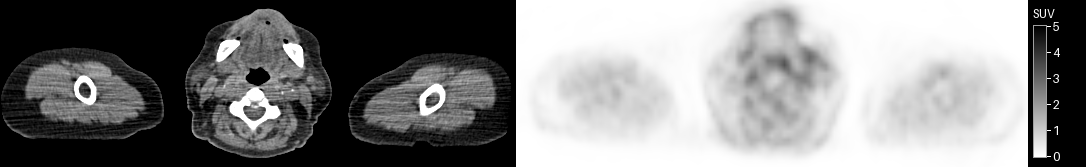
FDG PET/CT, axial view; left: CT; right: PET, darker meaning more uptake.
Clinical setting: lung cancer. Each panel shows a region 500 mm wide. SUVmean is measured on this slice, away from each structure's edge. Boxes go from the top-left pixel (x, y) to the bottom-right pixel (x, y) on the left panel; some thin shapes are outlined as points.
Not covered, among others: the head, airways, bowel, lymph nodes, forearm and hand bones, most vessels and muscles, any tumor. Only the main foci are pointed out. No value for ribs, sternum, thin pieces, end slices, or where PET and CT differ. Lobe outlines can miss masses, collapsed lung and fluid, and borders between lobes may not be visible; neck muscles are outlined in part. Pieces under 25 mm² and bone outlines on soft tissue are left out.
Level of the middle cervical spine.
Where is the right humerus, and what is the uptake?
At (74, 75) to (96, 104); SUVmean 1.1.
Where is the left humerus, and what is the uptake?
At (419, 84) to (445, 115); SUVmean 1.0.
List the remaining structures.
Cervical vertebrae (parts of two levels): (248, 88) to (263, 100) and outline (243, 98) (250, 102) (242, 105) (243, 115) (251, 121) (262, 118) (268, 110) (260, 104) (264, 99) (267, 99) (271, 107) (276, 105) (279, 115) (260, 121) (252, 129) (247, 121) (231, 112) (232, 102) (240, 102)